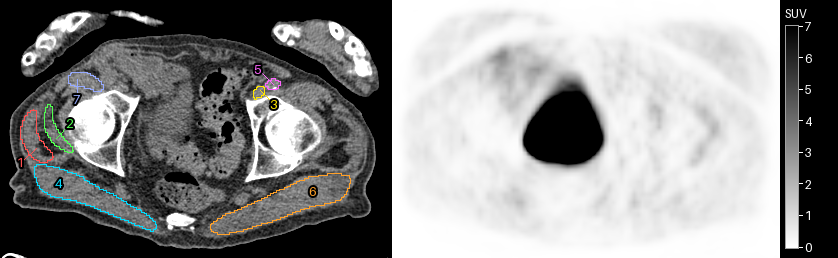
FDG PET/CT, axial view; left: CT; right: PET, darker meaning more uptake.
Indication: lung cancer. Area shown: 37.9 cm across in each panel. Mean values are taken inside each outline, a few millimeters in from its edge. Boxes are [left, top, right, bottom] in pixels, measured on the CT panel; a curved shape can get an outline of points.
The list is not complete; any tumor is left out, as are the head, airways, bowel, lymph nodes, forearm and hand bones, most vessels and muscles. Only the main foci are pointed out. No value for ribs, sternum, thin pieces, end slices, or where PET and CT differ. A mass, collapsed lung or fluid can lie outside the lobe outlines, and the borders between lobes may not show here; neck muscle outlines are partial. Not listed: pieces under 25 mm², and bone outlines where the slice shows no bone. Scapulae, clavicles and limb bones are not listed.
The slice passes through the pelvis.
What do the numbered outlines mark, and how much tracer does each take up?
1: right gluteus medius, SUVmean 0.5
2: right gluteus minimus, SUVmean 0.5
3: left iliac vein
4: right gluteus maximus, SUVmean 0.6
5: left iliac artery
6: left gluteus maximus, SUVmean 0.6
7: right iliopsoas, SUVmean 0.9
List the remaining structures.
Right iliac artery: [100, 72, 115, 83]
Right iliac vein: [114, 81, 127, 91]
Left gluteus medius: [327, 129, 360, 174]; SUVmean 0.5
Left gluteus minimus: outline 334,113 340,116 340,135 332,148 320,160 313,162 311,156 327,139; SUVmean 0.7
Left iliopsoas: [277, 83, 318, 102]; SUVmean 0.6
Left hip bone: [245, 95, 301, 182]; SUVmean 0.7
Right hip bone: [76, 90, 138, 175]; SUVmean 0.6
Sacrum: [167, 213, 193, 228]
There is increased uptake at [131, 81, 211, 166] (peak above SUV 7, the top of the scale).